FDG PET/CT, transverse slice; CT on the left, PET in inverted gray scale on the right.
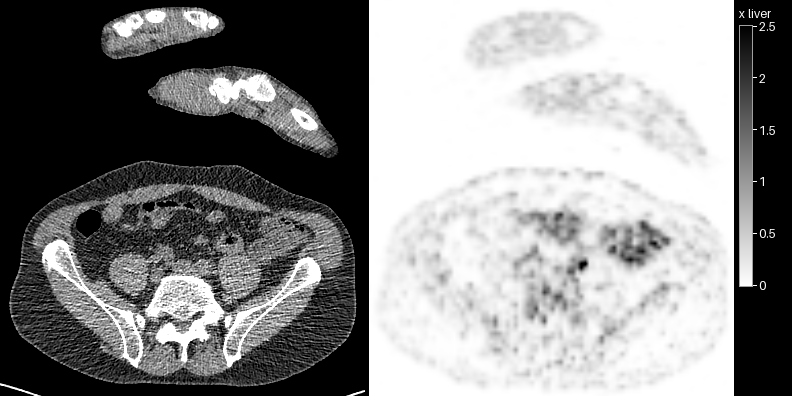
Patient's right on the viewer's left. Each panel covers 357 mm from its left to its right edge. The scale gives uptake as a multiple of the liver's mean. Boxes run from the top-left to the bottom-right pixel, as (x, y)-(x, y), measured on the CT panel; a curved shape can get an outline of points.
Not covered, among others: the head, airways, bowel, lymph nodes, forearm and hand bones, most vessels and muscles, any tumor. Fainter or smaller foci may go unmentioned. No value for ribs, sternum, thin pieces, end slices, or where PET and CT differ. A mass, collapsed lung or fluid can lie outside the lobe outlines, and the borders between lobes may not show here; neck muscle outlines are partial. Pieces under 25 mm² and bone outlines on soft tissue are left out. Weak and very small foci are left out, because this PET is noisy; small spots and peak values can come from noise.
Pelvis.
Left iliac artery at (195, 259)-(212, 273). Right iliac artery: (150, 245)-(174, 264). Left iliac vein: (173, 259)-(200, 273). Right iliac vein at (150, 267)-(163, 281). Left paraspinal muscles, (190, 342)-(223, 373), about 0.3 x liver. Right paraspinal muscles (144, 341)-(178, 372): about 0.2 x liver. Right gluteus maximus: (102, 347)-(114, 353). Left gluteus medius, outline (304, 288) (311, 291) (305, 309) (265, 343) (247, 349) (244, 344) (250, 331) (287, 297), about 0.2 x liver. The right gluteus medius is at outline (52, 273) (63, 277) (112, 322) (120, 336) (118, 346) (113, 346) (82, 323) (58, 300) (49, 283) (49, 274), about 0.2 x liver. The left psoas muscle is at (218, 256)-(257, 298), about 0.2 x liver. Left iliacus muscle at outline (290, 268) (291, 273) (285, 283) (271, 296) (260, 303) (242, 307) (244, 302) (277, 285). Right psoas muscle (112, 254)-(146, 292): about 0.2 x liver. The right iliacus muscle is at (85, 281)-(126, 306), about 0.3 x liver. The left iliac bone is at outline (303, 257) (309, 257) (317, 264) (320, 280) (296, 290) (256, 321) (241, 342) (240, 357) (227, 366) (224, 341) (236, 314) (272, 299) (283, 289), about 0.4 x liver. Right iliac bone outline (58, 239) (68, 245) (75, 270) (90, 290) (112, 307) (131, 311) (141, 341) (137, 366) (122, 355) (121, 333) (109, 314) (61, 273) (42, 263) (45, 247): about 0.4 x liver. Sacrum at (136, 316)-(145, 326) and (226, 316)-(231, 326). The vertebra is at (146, 276)-(223, 361), about 0.7 x liver.
There is also increased uptake at (211, 261)-(217, 268) (peak above the display maximum of 2.5 x liver).